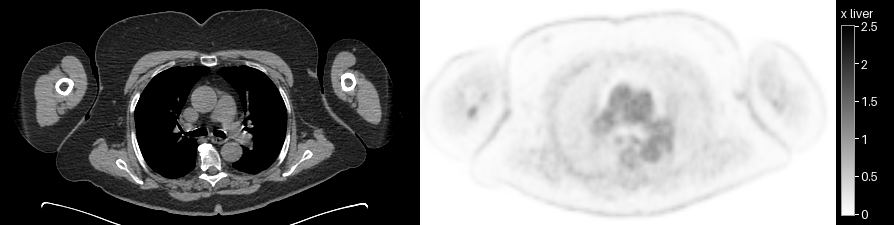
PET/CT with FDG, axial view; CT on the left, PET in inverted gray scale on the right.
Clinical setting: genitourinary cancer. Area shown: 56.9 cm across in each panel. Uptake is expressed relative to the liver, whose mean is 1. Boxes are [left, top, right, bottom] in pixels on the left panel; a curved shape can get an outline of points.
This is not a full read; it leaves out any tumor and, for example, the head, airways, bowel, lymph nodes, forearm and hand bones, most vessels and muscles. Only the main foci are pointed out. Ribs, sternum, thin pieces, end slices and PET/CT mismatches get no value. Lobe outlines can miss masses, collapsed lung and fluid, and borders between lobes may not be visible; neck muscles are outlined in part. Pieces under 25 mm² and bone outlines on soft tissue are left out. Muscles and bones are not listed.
Thoracic level.
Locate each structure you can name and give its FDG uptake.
Lower lobe of the left lung [232, 147, 279, 173]: about 0.3 x liver. Lower lobe of the right lung, [155, 144, 197, 177], about 0.3 x liver. The upper lobe of the left lung is at [220, 67, 286, 149], about 0.3 x liver. The upper lobe of the right lung is at [134, 67, 207, 169], about 0.3 x liver. Aorta, [191, 87, 216, 111] and [220, 142, 241, 162], about 0.9 x liver. Pulmonary artery, [211, 95, 248, 142], about 0.9 x liver.